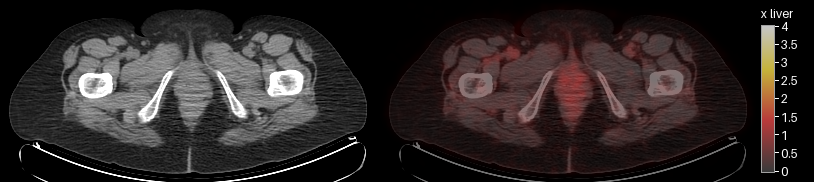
18F-FDG PET/CT, axial view; CT on the left, PET fused with CT on the right.
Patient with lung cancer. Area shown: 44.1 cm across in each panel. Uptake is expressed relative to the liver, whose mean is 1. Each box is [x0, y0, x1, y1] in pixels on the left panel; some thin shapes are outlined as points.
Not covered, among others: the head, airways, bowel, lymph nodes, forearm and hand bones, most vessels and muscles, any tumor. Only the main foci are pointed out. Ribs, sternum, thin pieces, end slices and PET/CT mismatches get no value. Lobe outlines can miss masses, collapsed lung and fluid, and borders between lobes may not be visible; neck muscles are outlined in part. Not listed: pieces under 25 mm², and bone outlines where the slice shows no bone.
Pelvic level.
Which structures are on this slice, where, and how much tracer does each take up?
[{"structure": "left gluteus maximus", "location": "[222, 99, 314, 145]", "uptake": "mean uptake 0.2 times the liver's"}, {"structure": "right gluteus maximus", "location": "outline 75,99 108,115 125,127 155,132 159,137 158,143 130,143 85,125 72,117 67,110 68,103", "uptake": "mean uptake 0.2 times the liver's"}, {"structure": "left iliopsoas", "location": "[262, 62, 273, 74]"}, {"structure": "right iliopsoas", "location": "[105, 60, 118, 74]"}, {"structure": "left inferior pubic (ischiopubic) ramus and ischium", "location": "outline 215,71 224,77 231,92 244,109 244,117 239,117 232,110 225,89"}, {"structure": "right inferior pubic (ischiopubic) ramus and ischium", "location": "outline 169,71 173,72 162,90 155,114 148,121 142,122 139,112 152,99 163,77", "uptake": "mean uptake 0.3 times the liver's"}, {"structure": "left femur", "location": "[268, 69, 304, 95]", "uptake": "mean uptake 0.2 times the liver's"}, {"structure": "right femur", "location": "[78, 73, 112, 98]", "uptake": "mean uptake 0.3 times the liver's"}]